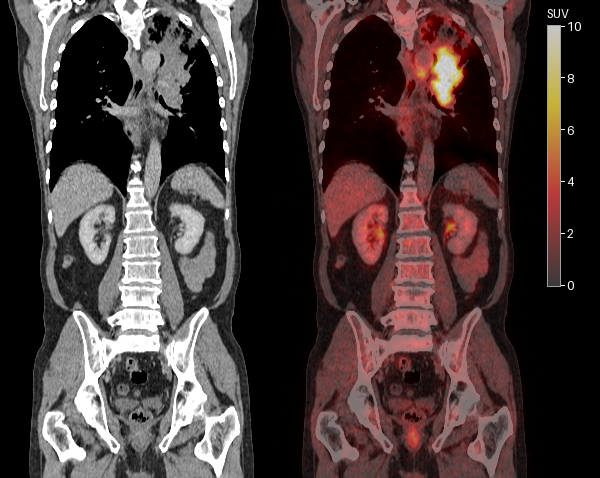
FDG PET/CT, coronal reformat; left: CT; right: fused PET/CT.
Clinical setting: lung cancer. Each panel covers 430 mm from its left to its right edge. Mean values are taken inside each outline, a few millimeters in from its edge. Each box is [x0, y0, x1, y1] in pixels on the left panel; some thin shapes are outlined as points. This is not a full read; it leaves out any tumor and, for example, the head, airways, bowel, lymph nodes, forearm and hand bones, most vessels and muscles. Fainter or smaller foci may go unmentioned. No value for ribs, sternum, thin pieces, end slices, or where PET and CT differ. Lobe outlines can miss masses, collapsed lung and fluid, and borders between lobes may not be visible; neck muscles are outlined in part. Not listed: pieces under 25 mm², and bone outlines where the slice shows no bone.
The plane lies in the back part of the trunk.
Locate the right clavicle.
At [73, 0, 83, 5].
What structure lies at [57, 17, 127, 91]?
Right upper lobe, SUVmean 0.4, well below the liver.
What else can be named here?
Right scapula: outline 54,0 56,2 71,0 71,6 58,17 48,37 42,84 42,95 46,108 42,110 40,106 40,90 42,83 43,26 39,20 38,13 39,9 44,9; SUVmean 1.1
Left atrium: [122, 109, 135, 113]
Left lower lobe: [160, 94, 224, 181]; SUVmean 0.5, well below the liver
Spleen: [171, 165, 223, 207]; SUVmean 1.0, below the liver
Right gluteus medius: [46, 317, 80, 411]; SUVmean 1.1
Left femur: [190, 399, 238, 477]; SUVmean 0.7
Left iliopsoas: [177, 319, 189, 336]
Right humerus: [32, 0, 49, 8]
Right gluteus maximus: [45, 375, 48, 391]
Right femur: [42, 412, 84, 462]; SUVmean 0.6
Liver: [51, 163, 112, 237]; SUVmean 2.1
Left psoas: [158, 236, 182, 323]; SUVmean 1.4
Left gluteus medius: [197, 319, 236, 402]; SUVmean 1.1
Left upper lobe: [186, 39, 217, 96]; SUVmean 0.5, well below the liver
Left gluteus minimus: outline 197,364 203,369 206,380 215,392 217,404 212,402 197,378 195,368; SUVmean 1.1
Left scapula: outline 196,0 215,0 217,4 228,6 229,36 234,54 236,75 234,95 231,98 229,93 230,71 219,24 209,7 204,3 198,3; SUVmean 1.2
Right gluteus minimus: outline 80,369 82,369 83,373 82,378 78,382 78,385 76,388 76,391 74,392 74,395 71,397 70,404 68,406 62,406 64,401 72,393 73,388 75,387 76,384 79,381 79,371
Right kidney: [79, 204, 114, 263]; SUVmean 2.7, above the liver
Left ilium, acetabulum and ischium: outline 202,307 207,309 207,314 196,332 192,349 192,366 195,380 198,382 205,398 194,407 194,413 189,423 179,426 168,442 165,451 161,451 159,442 171,430 173,401 178,383 178,377 171,366 171,352 175,343 179,341 182,343 190,335 190,322; SUVmean 1.2
Right psoas: [99, 238, 121, 312]; SUVmean 1.1
Sacrum: [101, 334, 158, 365] and [166, 345, 171, 361]; SUVmean 1.9
Right ribs: [105, 13, 113, 20] and [71, 21, 82, 33] and [59, 45, 64, 51] and [54, 62, 58, 70] and [52, 81, 56, 89] and [51, 99, 56, 110] and [50, 120, 55, 128] and [46, 141, 50, 151] and [45, 169, 49, 183] and [48, 210, 51, 222]
Left ribs: [144, 7, 155, 18] and [180, 15, 190, 25] and [202, 37, 207, 44] and [211, 54, 215, 65] and [216, 77, 221, 85] and [219, 97, 223, 106] and [220, 118, 225, 130] and [223, 141, 227, 153] and [225, 169, 228, 179] and [225, 208, 228, 218]
Aorta: [144, 139, 161, 198] and [141, 49, 159, 81]; SUVmean 1.4 outside the focus, below the liver
Left humerus: [216, 0, 234, 5]
Pulmonary artery: [168, 94, 180, 106]
Left kidney: [169, 202, 203, 252]; SUVmean 2.2, similar to the liver
Right ilium, acetabulum and ischium: outline 73,311 81,311 85,315 93,326 102,347 100,359 104,368 96,381 100,398 103,401 107,432 119,444 116,453 111,451 108,442 101,438 97,429 87,423 85,416 75,404 76,394 85,378 85,354 83,339 73,316; SUVmean 1.2
Right lower lobe: [49, 69, 131, 194]; SUVmean 0.4, well below the liver
Vertebrae (parts of 10 levels): [114, 0, 124, 8] and [134, 0, 146, 5] and [117, 7, 143, 31] and [127, 32, 140, 46] and [131, 165, 140, 171] and [129, 178, 140, 183] and [127, 187, 146, 205] and [123, 210, 154, 231] and [122, 236, 158, 256] and [122, 261, 160, 282] and [119, 287, 160, 306] and [108, 309, 162, 331]; SUVmean 2.2
Increased uptake in or close to the left kidney lies at [172, 221, 180, 233]; peak SUV 6.3 in this picture. Increased uptake in or close to the right kidney lies at [89, 225, 94, 230] and [100, 227, 110, 237]; highest among them: peak SUV 5.8 in this picture.
An area of increased uptake lies in the chest, left of the midline, next to the aorta and the left upper lobe, covering [156, 39, 191, 106]; peak above SUV 10, the top of the scale. There is a focus of increased uptake at the edge of the aorta (peak SUV 6.2 in this picture), at [133, 51, 153, 78]. A focus of increased uptake lies in the lower neck or upper chest, left of the midline, at [147, 19, 159, 42]; peak SUV 4.3 in this picture. There is a focus of increased uptake in the chest, left of the midline (peak SUV 3.5 in this picture), at [186, 32, 192, 36]. A focus of increased uptake lies in the lower neck or upper chest, left of the midline, at [173, 19, 176, 21]; peak SUV 3.4 in this picture.
Further areas of uptake in the abdomen or pelvis: [137, 431, 143, 441]; peak SUV 4.6 in this picture.